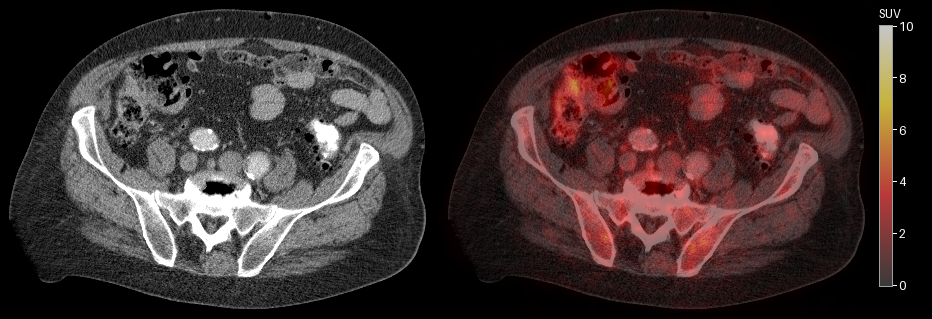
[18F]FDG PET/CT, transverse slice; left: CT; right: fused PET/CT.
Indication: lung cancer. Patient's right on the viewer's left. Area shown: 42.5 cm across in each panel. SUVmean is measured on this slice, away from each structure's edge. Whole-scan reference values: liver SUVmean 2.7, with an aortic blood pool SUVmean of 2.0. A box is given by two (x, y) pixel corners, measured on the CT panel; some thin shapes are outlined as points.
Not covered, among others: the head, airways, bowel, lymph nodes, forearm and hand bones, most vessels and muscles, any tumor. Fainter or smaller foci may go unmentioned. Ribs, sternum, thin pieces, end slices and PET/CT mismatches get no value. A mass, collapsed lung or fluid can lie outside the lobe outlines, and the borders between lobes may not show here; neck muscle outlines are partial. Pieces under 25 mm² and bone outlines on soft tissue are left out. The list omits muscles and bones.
Pelvis.
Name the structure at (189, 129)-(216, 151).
Right iliac artery, mean SUV 2.3, similar to the liver.
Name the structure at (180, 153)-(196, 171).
Right common iliac vein, mean SUV 2.1, below the liver.
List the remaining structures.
Left iliac vein: (218, 152)-(241, 177); mean SUV 2.2, below the liver
Left iliac artery: (246, 155)-(268, 178); mean SUV 2.2, below the liver
Further areas of uptake in the abdomen or pelvis: (129, 78)-(140, 95) and (163, 78)-(174, 94); highest among them: SUV up to 5.5 here.